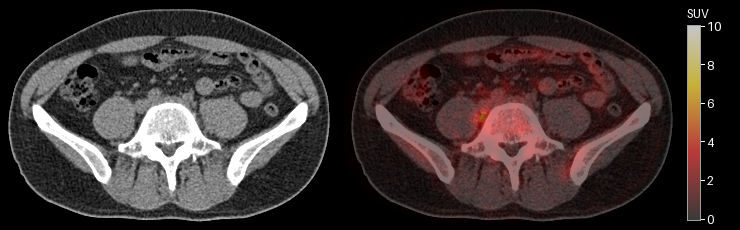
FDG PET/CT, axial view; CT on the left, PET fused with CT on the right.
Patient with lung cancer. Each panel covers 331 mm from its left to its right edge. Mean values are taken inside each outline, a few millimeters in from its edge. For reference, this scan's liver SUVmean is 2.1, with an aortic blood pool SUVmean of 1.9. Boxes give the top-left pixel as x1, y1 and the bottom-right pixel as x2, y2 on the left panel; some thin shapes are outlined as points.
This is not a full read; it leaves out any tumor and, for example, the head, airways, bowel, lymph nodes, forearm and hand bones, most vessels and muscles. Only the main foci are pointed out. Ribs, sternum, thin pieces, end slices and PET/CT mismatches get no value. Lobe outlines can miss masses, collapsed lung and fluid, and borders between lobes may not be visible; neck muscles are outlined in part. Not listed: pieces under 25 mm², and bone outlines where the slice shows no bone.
Level of the iliac crests.
Anatomy and uptake:
Left iliac artery: x1=183 y1=93 x2=193 y2=101
Right iliac artery: x1=146 y1=88 x2=161 y2=100
Left iliac vein: x1=153 y1=96 x2=185 y2=104
Right common iliac vein: x1=134 y1=98 x2=149 y2=112
Left deep back muscles: x1=179 y1=164 x2=227 y2=208; SUVmean about 0.7
Right deep back muscles: x1=113 y1=161 x2=165 y2=206; SUVmean about 0.7
Left gluteus medius: outline 288,133 292,135 289,143 269,163 256,171 250,171 251,162 263,148; SUVmean about 0.3
Right gluteus medius: outline 46,135 55,136 72,147 84,159 88,171 79,171 69,163 49,144; SUVmean about 1.0
Left psoas: x1=199 y1=99 x2=244 y2=135; SUVmean about 0.7
Right psoas: x1=94 y1=98 x2=135 y2=137; SUVmean about 1.0
Left ilium: outline 301,103 308,104 305,122 263,146 249,161 240,182 232,185 227,169 238,147 276,129; SUVmean about 1.0
Right ilium: outline 32,104 41,107 68,134 102,153 110,169 107,183 101,183 95,177 79,152 38,126 32,116; SUVmean about 0.9
Vertebra: outline 161,104 177,104 188,110 202,136 219,144 219,148 203,154 191,152 181,159 174,169 173,189 169,188 166,170 157,160 149,159 145,152 132,156 118,149 121,144 134,139 149,110; SUVmean about 2.2